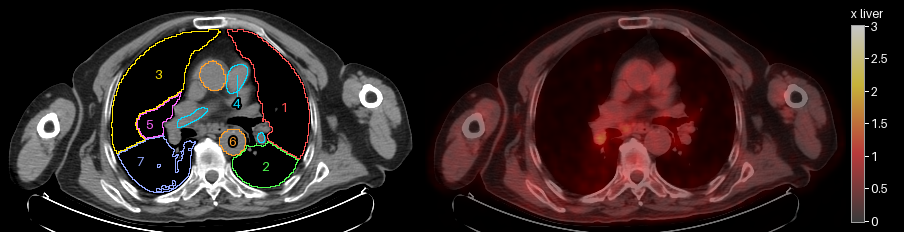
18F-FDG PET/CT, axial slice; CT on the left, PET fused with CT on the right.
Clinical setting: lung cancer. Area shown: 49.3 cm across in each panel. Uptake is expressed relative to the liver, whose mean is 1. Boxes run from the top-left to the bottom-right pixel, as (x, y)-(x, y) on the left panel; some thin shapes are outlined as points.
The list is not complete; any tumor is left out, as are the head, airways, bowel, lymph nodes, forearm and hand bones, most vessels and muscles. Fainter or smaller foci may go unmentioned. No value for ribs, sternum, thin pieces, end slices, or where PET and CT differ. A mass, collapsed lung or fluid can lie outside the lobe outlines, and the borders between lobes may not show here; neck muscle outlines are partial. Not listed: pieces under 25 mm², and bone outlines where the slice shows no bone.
Chest.
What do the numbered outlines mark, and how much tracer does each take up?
1: upper lobe of the left lung, about 0.2 x liver
2: lower lobe of the left lung, about 0.3 x liver
3: upper lobe of the right lung, about 0.2 x liver
4: pulmonary artery, about 0.7 x liver
5: middle lobe of the right lung
6: aorta, about 0.7 x liver
7: lower lobe of the right lung, about 0.3 x liver
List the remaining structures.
Left paraspinal muscles: (219, 192)-(244, 205)
Right paraspinal muscles: (184, 192)-(210, 207); about 0.4 x liver
Left humerus: (359, 85)-(381, 107)
Right humerus: (37, 113)-(59, 137); about 0.2 x liver
Left scapula: outline (321, 162) (326, 165) (327, 174) (320, 180) (312, 183) (299, 197) (293, 200) (286, 200) (287, 197) (298, 196) (304, 191) (313, 180) (318, 165)
Right scapula: outline (102, 180) (114, 187) (129, 205) (139, 210) (134, 211) (115, 200) (103, 188)
Sternum: (193, 17)-(225, 28)
Vertebrae (parts of two levels): (198, 141)-(223, 160) and outline (198, 159) (200, 165) (212, 164) (214, 168) (208, 169) (204, 173) (204, 186) (185, 199) (183, 196) (186, 191) (199, 178) and outline (222, 160) (223, 176) (234, 185) (240, 194) (239, 196) (233, 195) (220, 185) (212, 187) (218, 179) (219, 173) (216, 170) and (207, 187)-(219, 198)
Right ribs: outline (117, 75) (119, 75) (119, 77) (113, 93) (109, 115) (108, 118) (106, 118) (105, 109) (109, 90) and (105, 145)-(115, 168) and outline (192, 168) (196, 177) (177, 200) (158, 201) (158, 197) (179, 188) (189, 177) and (121, 181)-(139, 199)
Left ribs: (268, 39)-(285, 54) and (309, 101)-(316, 131) and (304, 147)-(313, 165) and outline (229, 166) (238, 180) (262, 192) (262, 196) (249, 197) (242, 193) (240, 188) (226, 175) (226, 169) and (281, 176)-(299, 193)
There is a focus of increased uptake in the chest, right of the midline (up to 1.4 x liver), at (173, 136)-(178, 141).